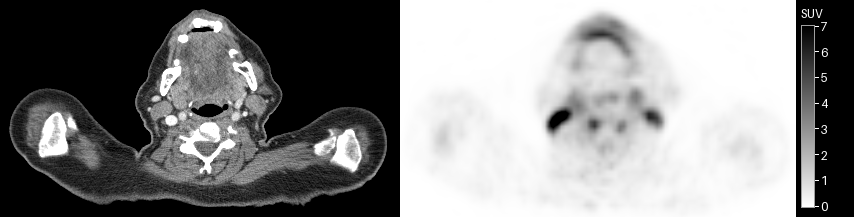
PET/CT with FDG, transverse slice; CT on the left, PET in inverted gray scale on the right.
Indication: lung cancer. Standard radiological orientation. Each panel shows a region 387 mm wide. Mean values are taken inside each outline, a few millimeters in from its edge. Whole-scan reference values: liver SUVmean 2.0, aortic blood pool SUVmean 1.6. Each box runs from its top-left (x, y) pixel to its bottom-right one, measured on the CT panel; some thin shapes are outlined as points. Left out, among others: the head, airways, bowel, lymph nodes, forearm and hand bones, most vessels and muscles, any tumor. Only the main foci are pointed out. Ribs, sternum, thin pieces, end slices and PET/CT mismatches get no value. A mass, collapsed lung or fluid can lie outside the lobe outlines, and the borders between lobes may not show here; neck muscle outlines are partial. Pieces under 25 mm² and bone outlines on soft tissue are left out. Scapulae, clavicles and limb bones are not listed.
Level of the middle cervical spine.
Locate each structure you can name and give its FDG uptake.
[{"structure": "left deep back muscles (part)", "location": "(214, 158) to (231, 176)"}, {"structure": "right deep back muscles (part)", "location": "(172, 158) to (194, 177)", "uptake": "SUVmean 0.8"}, {"structure": "cervical vertebrae (parts of two levels)", "location": "(201, 123) to (217, 134) and (229, 127) to (236, 132) and outline (197, 129) (200, 136) (207, 140) (216, 140) (219, 135) (216, 142) (194, 140) (191, 143) (203, 158) (211, 157) (224, 141) (231, 140) (234, 143) (230, 148) (221, 149) (210, 161) (210, 172) (204, 168) (204, 161) (196, 154) (181, 151) (186, 148) (187, 141) (180, 139) (180, 135) (193, 137) (192, 130)"}]
A focus of increased uptake lies at the level of the middle of the neck, far right of the midline, at (146, 95) to (185, 133); peak above SUV 7, the top of the scale. There is a focus of increased uptake at the level of the middle of the neck, far left of the midline (peak SUV 6.1 in this picture), at (240, 108) to (262, 127). There is a focus of increased uptake at the level of the middle of the neck, over 4 cm in front of the spine, near the midline (peak SUV 5.8 in this picture), at (179, 20) to (230, 55). There is a focus of increased uptake at the level of the middle of the neck, right of the midline, next to the spine (peak SUV 5.4 in this picture), at (187, 116) to (201, 132). Focal uptake at the level of the middle of the neck, left of the midline, next to the spine, at (217, 121) to (225, 132): peak SUV 3.7 in this picture. Focal uptake at the level of the middle of the neck, left of the midline, in front of the spine, at (229, 90) to (241, 105): peak SUV 3.6 in this picture. At the edge of a vertebra, degenerative change or muscle can take up FDG; infection, inflammation or a tumor can look the same.